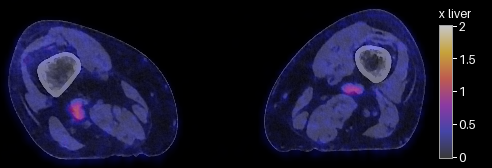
18F-FDG PET/CT, axial view; PET fused with CT.
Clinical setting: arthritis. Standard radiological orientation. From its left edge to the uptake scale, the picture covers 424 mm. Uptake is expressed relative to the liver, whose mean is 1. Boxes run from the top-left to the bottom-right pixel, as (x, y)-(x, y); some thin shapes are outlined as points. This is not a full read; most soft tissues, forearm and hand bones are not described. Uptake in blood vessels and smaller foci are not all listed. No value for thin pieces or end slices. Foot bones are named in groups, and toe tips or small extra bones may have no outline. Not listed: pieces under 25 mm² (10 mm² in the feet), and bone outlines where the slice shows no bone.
Thigh level.
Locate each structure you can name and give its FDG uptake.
Structures:
Left femur: (355, 43)-(391, 81); mean uptake 0.1 times the liver's
Right femur: (37, 51)-(81, 95); mean uptake 0.1 times the liver's